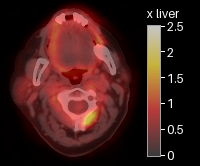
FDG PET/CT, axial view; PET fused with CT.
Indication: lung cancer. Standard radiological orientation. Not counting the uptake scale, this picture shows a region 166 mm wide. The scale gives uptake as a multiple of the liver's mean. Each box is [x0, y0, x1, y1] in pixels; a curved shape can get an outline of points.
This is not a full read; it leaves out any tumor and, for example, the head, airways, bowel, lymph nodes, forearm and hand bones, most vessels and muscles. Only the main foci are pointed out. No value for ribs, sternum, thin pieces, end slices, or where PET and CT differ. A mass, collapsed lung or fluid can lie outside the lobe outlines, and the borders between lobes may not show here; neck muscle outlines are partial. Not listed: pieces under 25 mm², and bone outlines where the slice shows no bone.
Level of the upper cervical spine.
| Structure | Location |
|---|---|
| cervical vertebra | [58, 88, 96, 130] |
There is a focus of increased uptake at the level of the upper neck, left of the midline, next to the spine (peak uptake 2.0 times the liver's mean), at [84, 112, 96, 124]. At the edge of a vertebra, degenerative change or muscle can take up FDG; infection, inflammation or a tumor can look the same.